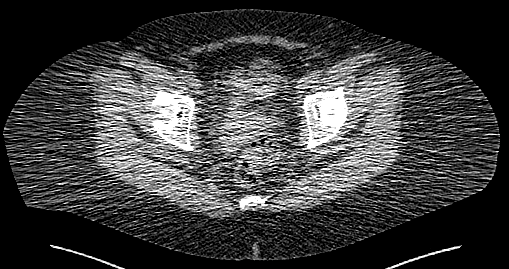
Transverse CT slice, soft-tissue window.
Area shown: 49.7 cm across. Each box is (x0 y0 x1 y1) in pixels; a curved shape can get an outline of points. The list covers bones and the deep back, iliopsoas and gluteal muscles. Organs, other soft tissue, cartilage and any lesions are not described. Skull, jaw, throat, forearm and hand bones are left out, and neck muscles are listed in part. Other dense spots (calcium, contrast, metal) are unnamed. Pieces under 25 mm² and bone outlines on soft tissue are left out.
Pelvic level.
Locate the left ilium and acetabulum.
At (303 85 347 148).
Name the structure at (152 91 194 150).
Right ilium and acetabulum.
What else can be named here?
Left gluteus medius: (352 81 397 147)
Left gluteus minimus: outline 363,83 370,85 364,114 350,134 345,136 343,131
Left gluteus maximus: (274 134 394 210)
Coccyx or lowest sacrum: (240 195 267 207)
Right gluteus maximus: outline 101,135 127,151 190,175 225,198 227,211 219,216 198,213 126,181 103,164
Right gluteus minimus: outline 132,100 136,100 160,140 147,136 132,119 129,113
Right iliopsoas: (141 63 187 91)
Right gluteus medius: (95 89 142 151)
Left iliopsoas: (317 57 359 90)